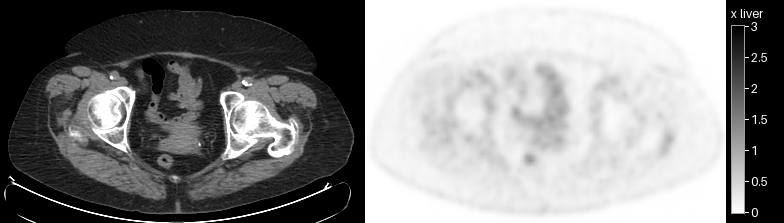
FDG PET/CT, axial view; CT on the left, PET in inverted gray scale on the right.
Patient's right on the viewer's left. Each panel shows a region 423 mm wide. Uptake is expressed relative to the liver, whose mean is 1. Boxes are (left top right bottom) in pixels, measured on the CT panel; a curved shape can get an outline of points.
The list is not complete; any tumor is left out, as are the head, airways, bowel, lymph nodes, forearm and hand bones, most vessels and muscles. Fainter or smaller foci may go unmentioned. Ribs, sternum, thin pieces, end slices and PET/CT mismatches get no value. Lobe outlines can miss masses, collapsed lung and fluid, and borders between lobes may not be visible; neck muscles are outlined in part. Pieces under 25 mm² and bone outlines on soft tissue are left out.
The slice passes through the pelvis.
| Structure | Location | Uptake |
|---|---|---|
| left femoral artery | (242 77 252 85) | - |
| right external iliac or femoral artery | (110 71 118 79) | - |
| left external iliac or femoral vein | (231 81 241 90) | - |
| right external iliac or femoral vein | (117 77 127 85) | - |
| left gluteus maximus | (190 160 286 199) | mean uptake 0.3 times the liver's |
| right gluteus maximus | (61 141 161 198) | mean uptake 0.3 times the liver's |
| right gluteus medius | (58 119 70 136) | - |
| right gluteus minimus | (66 94 72 112) | - |
| left iliopsoas | (246 81 269 99) | mean uptake 0.3 times the liver's |
| right iliopsoas | (87 72 112 88) | mean uptake 0.6 times the liver's |
| left hip bone around the acetabulum | (221 92 256 159) | mean uptake 0.4 times the liver's |
| right hip bone around the acetabulum | (95 87 134 152) | mean uptake 0.5 times the liver's |
| left femur | (233 100 297 156) | mean uptake 0.2 times the liver's |
| right femur | (87 92 121 131) and (71 131 79 137) | mean uptake 0.2 times the liver's |